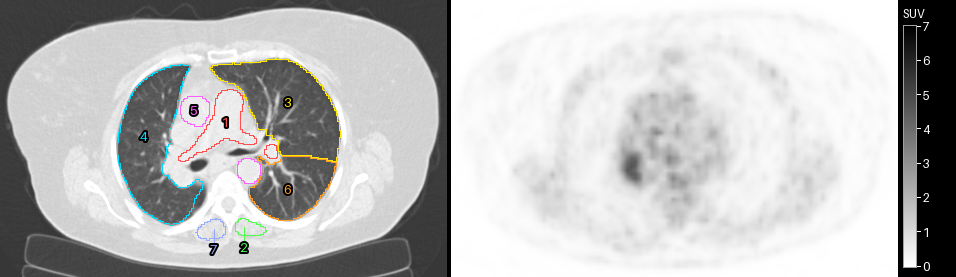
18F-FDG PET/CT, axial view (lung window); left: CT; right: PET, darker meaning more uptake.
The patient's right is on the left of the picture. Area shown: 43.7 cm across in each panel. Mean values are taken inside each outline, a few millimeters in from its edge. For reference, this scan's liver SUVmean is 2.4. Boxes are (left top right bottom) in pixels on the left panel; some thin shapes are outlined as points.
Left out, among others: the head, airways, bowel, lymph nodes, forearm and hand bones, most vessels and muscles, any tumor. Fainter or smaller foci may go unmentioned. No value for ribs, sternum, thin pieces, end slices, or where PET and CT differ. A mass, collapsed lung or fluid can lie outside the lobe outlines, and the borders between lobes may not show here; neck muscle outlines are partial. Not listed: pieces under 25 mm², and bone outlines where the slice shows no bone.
Chest.
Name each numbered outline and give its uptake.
1: pulmonary artery, SUVmean 1.6, below the liver
2: left deep back muscles, SUVmean 0.5
3: left upper lobe, SUVmean 0.4, well below the liver
4: right upper lobe, SUVmean 0.4, well below the liver
5: aorta, SUVmean 1.6, below the liver
6: left lower lobe, SUVmean 0.4, well below the liver
7: right deep back muscles, SUVmean 0.8
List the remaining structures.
Right lower lobe: (184 203 201 220)
Left scapula: (320 174 367 228)
Right scapula: (85 181 137 225)
Sternum: (208 50 237 62)
Vertebrae (parts of two levels): (213 172 241 191) and (233 195 257 220) and (211 197 223 213) and (216 212 240 229)
Right ribs: (132 61 166 88) and (112 139 122 188) and outline 209,194 213,198 213,203 193,228 167,234 167,230 179,227 191,219 205,205 and (126 201 143 223)
Left ribs: (278 52 302 64) and (335 101 345 143) and (331 169 340 195) and outline 244,193 249,202 267,218 293,222 314,217 297,228 270,225 259,220 248,209 242,200
There is a focus of increased uptake in the chest, right of the midline, next to the right upper lobe and the pulmonary artery (peak SUV 4.7 in this picture), at (172 157 189 181).